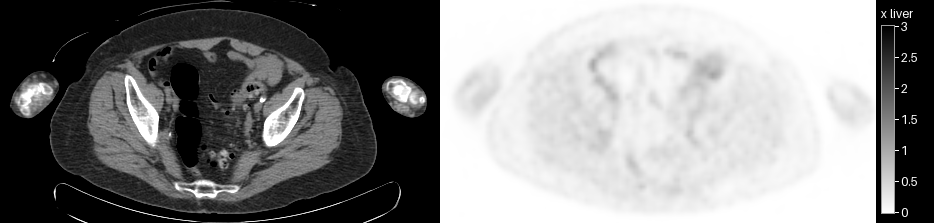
[18F]FDG PET/CT, axial view; CT on the left, PET in inverted gray scale on the right.
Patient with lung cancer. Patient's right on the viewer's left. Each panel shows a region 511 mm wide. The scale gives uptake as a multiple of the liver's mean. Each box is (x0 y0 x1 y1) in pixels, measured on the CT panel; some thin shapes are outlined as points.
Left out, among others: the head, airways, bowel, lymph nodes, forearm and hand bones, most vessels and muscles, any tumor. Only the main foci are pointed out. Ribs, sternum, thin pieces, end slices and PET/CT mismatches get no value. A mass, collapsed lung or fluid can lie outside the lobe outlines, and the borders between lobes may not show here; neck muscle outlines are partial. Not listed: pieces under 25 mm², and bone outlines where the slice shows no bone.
Pelvis.
Left iliac artery: (259 96 265 102). The right iliac artery is at (165 88 170 94). Left iliac vein at (253 102 261 111). Right iliac vein: (166 95 173 104). The left gluteus maximus is at outline 312,148 328,149 325,163 281,179 251,196 241,194 243,187 272,164, mean uptake 0.3 times the liver's. Right gluteus maximus, outline 93,129 122,143 160,171 171,184 172,192 163,192 149,182 103,161 95,152, mean uptake 0.3 times the liver's. The left gluteus medius is at (276 94 338 156), mean uptake 0.3 times the liver's. Right gluteus medius (90 78 128 138) and (130 140 140 148): mean uptake 0.3 times the liver's. Left gluteus minimus, outline 311,92 319,94 312,116 293,137 287,140 287,136 301,117 307,96, mean uptake 0.3 times the liver's. Right gluteus minimus at outline 115,75 121,79 124,103 137,133 129,128 116,106 112,85. Left iliopsoas outline 299,77 305,77 306,82 297,87 277,109 265,114 265,103: mean uptake 0.3 times the liver's. The right iliopsoas is at outline 129,65 162,93 163,99 157,109 143,96 128,73, mean uptake 0.3 times the liver's. Left ilium, (264 88 304 146), mean uptake 0.4 times the liver's. The right ilium is at (125 75 157 145), mean uptake 0.4 times the liver's. Sacrum (175 180 238 197): mean uptake 0.4 times the liver's.